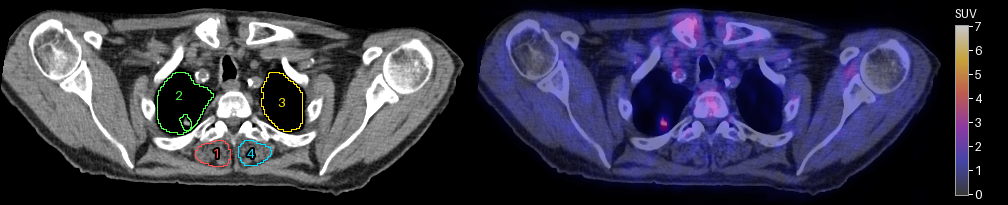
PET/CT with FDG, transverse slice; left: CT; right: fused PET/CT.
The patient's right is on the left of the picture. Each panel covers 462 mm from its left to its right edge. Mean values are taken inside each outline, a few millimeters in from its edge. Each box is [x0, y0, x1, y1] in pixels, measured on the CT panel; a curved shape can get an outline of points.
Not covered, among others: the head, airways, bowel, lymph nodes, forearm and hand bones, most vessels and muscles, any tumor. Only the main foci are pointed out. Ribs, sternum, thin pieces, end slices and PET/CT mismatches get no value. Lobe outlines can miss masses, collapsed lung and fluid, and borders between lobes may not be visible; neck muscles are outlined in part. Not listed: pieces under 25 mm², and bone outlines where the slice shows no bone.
The slice passes through the thoracic inlet.
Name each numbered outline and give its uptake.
1: right deep back muscles, SUVmean about 1.0
2: right upper lobe, SUVmean about 0.6
3: left upper lobe, SUVmean about 0.5
4: left deep back muscles, SUVmean about 0.9
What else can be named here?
Left thyroid lobe: [230, 48, 244, 58]
Left clavicle: [247, 22, 293, 44]; SUVmean about 1.6
Right clavicle: [193, 19, 218, 46]; SUVmean about 2.2
Left humerus: [382, 39, 432, 94]; SUVmean about 0.6
Right humerus: [29, 20, 81, 80]; SUVmean about 0.6
Left scapula: outline 380,73 396,92 397,101 386,103 375,112 321,173 334,150 360,127 366,112 366,88 and [363, 47, 381, 64]; SUVmean about 1.0
Right scapula: outline 82,59 92,77 93,112 107,132 123,145 131,166 98,127 89,106 60,85 and [84, 32, 101, 48]; SUVmean about 1.1
Sternum: [214, 18, 223, 29]
Vertebrae (parts of two levels): [217, 92, 250, 117] and [201, 121, 227, 142] and [240, 121, 267, 142]; SUVmean about 2.1
Right ribs: outline 180,47 182,57 179,62 163,79 157,82 155,75 167,63 171,62 and [143, 100, 154, 119] and outline 211,117 214,118 213,122 201,136 193,137 180,148 164,148 155,142 155,138 183,137
Left ribs: [283, 60, 307, 85] and [308, 100, 320, 120] and outline 252,117 278,132 295,137 314,132 314,136 302,145 291,146 268,137